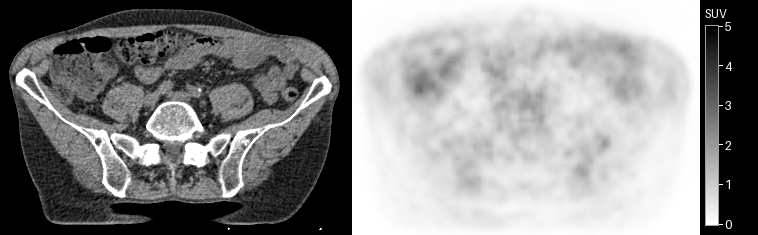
PET/CT with FDG, transverse slice; left: CT; right: PET, darker meaning more uptake.
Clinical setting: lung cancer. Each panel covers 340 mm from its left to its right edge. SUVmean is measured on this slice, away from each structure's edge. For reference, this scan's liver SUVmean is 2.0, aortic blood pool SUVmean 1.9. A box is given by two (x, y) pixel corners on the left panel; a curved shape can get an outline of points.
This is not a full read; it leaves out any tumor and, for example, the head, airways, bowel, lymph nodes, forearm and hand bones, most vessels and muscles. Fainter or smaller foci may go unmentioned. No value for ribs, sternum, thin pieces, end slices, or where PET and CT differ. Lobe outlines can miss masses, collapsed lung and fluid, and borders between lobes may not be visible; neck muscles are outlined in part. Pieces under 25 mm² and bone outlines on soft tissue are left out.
The slice passes through the pelvis.
| Structure | Location | Uptake |
|---|---|---|
| left common iliac artery | (188, 86)-(202, 97) | - |
| right common iliac artery | (157, 80)-(173, 93) | - |
| left common iliac vein | (168, 91)-(191, 102) | - |
| right common iliac vein | (143, 92)-(157, 107) | - |
| left paraspinal muscles | (180, 171)-(216, 197) | mean SUV 0.5 |
| right paraspinal muscles | (131, 168)-(168, 197) | mean SUV 0.5 |
| left gluteus maximus | (251, 172)-(270, 185) | - |
| right gluteus maximus | (74, 172)-(99, 191) | - |
| left gluteus medius | outline (318, 100) (321, 101) (321, 110) (288, 153) (265, 170) (249, 173) (246, 163) (258, 141) (293, 121) | mean SUV 0.6 |
| right gluteus medius | outline (24, 95) (90, 144) (100, 161) (97, 173) (80, 170) (55, 148) | mean SUV 0.7 |
| left psoas muscle | (209, 84)-(250, 117) | mean SUV 0.5 |
| left iliacus muscle | outline (294, 103) (296, 105) (293, 110) (281, 119) (258, 123) (253, 127) (238, 127) (241, 121) (263, 109) (281, 109) | mean SUV 0.6 |
| right psoas muscle | (105, 84)-(142, 120) | mean SUV 0.6 |
| right iliacus muscle | outline (52, 97) (57, 98) (66, 108) (77, 114) (104, 121) (108, 127) (92, 127) (71, 119) (61, 113) (52, 102) | - |
| left iliac bone | outline (322, 75) (327, 77) (330, 91) (288, 122) (269, 128) (258, 136) (245, 152) (240, 165) (242, 185) (233, 196) (221, 196) (223, 191) (218, 171) (237, 132) (262, 128) (293, 114) (311, 90) (315, 78) | mean SUV 1.2 |
| right iliac bone | outline (24, 68) (33, 72) (39, 87) (61, 114) (84, 128) (107, 132) (108, 142) (130, 174) (125, 196) (115, 196) (103, 184) (103, 163) (92, 141) (17, 82) (17, 74) | mean SUV 1.1 |
| sacrum | (111, 132)-(157, 160) and (189, 134)-(230, 156) | mean SUV 1.0 |
| vertebra | (146, 101)-(202, 139) and (185, 151)-(199, 165) and (146, 155)-(157, 164) | mean SUV 1.3 |